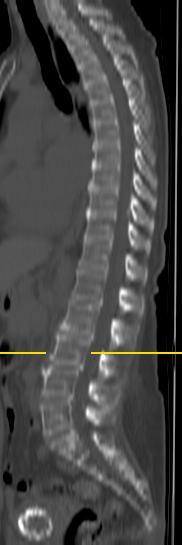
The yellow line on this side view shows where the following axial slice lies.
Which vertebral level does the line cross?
The line crosses the L3 vertebral body.
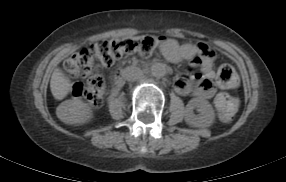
Transverse CT slice, soft-tissue window.
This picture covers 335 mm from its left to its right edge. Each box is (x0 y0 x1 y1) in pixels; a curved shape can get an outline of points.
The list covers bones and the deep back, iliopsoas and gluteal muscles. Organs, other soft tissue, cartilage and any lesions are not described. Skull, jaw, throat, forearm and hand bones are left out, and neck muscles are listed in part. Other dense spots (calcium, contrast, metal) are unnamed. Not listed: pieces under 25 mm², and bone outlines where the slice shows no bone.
Part of L2: (135 128 140 135) and (150 130 155 136). L3 vertebra: (116 84 164 137). The left deep back muscles are at (149 134 194 155). The right deep back muscles are at (94 131 139 154). Left psoas at (168 95 182 124). Right psoas: (108 94 125 119).